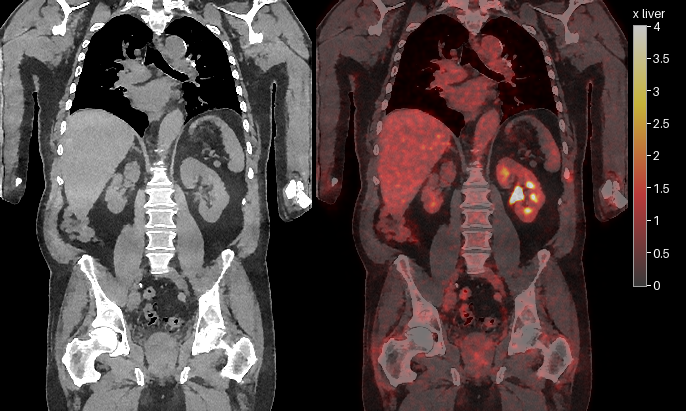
PET/CT with FDG, coronal slice; CT on the left, PET fused with CT on the right.
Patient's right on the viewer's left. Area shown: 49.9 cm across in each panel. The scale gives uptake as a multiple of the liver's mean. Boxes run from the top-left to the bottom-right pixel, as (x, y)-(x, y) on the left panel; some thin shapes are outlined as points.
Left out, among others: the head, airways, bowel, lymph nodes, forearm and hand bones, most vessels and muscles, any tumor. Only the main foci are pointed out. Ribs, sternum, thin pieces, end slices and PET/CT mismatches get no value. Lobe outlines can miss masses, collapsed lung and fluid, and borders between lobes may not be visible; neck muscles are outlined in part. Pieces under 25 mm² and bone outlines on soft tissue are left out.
The plane lies in the middle of the trunk.
| Structure | Location | Uptake |
|---|---|---|
| right adrenal gland | (130, 142)-(139, 150) | - |
| urinary bladder | (151, 331)-(171, 339) | peak uptake 0.8 times the liver's mean |
| left kidney | (180, 157)-(228, 221) | mean uptake 1.5 times the liver's |
| right kidney | (105, 174)-(125, 211) and (123, 162)-(139, 180) | - |
| liver | (61, 107)-(134, 218) | mean uptake on this slice 1.1 times the whole liver's mean |
| left lower lobe | (183, 89)-(240, 120) | mean uptake 0.2 times the liver's |
| right lower lobe | outline (124, 97) (133, 109) (141, 111) (146, 116) (146, 125) (141, 134) (121, 116) (112, 113) (109, 109) (93, 105) (97, 102) (118, 101) | mean uptake 0.2 times the liver's |
| right middle lobe | (70, 77)-(123, 111) | mean uptake 0.2 times the liver's |
| left upper lobe | (166, 16)-(237, 98) | mean uptake 0.2 times the liver's |
| right upper lobe | (79, 14)-(151, 81) | mean uptake 0.2 times the liver's |
| spleen | outline (205, 115) (220, 117) (233, 130) (242, 147) (242, 169) (234, 170) (229, 168) (231, 157) (225, 149) (224, 134) (221, 126) (213, 119) (198, 120) (191, 128) (192, 122) | mean uptake 0.6 times the liver's |
| left atrium | (134, 80)-(168, 109) | mean uptake 0.8 times the liver's |
| aorta | (157, 110)-(182, 156) and (166, 35)-(185, 56) | mean uptake 0.8 times the liver's |
| right iliac artery | (127, 287)-(133, 306) | - |
| left iliac vein | (168, 267)-(187, 288) | mean uptake 0.8 times the liver's |
| right iliac vein | (131, 269)-(142, 309) | - |
| portal and splenic vein | (210, 150)-(215, 156) | - |
| pulmonary artery | (124, 65)-(148, 81) and (174, 59)-(195, 76) | mean uptake 0.9 times the liver's |
| left gluteus medius | (226, 260)-(257, 333) | mean uptake 0.3 times the liver's |
| right gluteus medius | (60, 269)-(86, 341) | mean uptake 0.3 times the liver's |
| left gluteus minimus | (218, 290)-(237, 334) | mean uptake 0.3 times the liver's |
| right gluteus minimus | outline (86, 281) (91, 285) (95, 295) (95, 314) (86, 329) (78, 336) (74, 336) (77, 329) (82, 325) (88, 306) (88, 296) (85, 289) | mean uptake 0.2 times the liver's |
| left iliopsoas | (174, 187)-(220, 293) | mean uptake 0.2 times the liver's |
| right iliopsoas | (94, 191)-(144, 304) | mean uptake 0.2 times the liver's |
| left ilium and acetabulum | outline (225, 249) (233, 250) (234, 256) (231, 265) (224, 272) (219, 282) (219, 304) (223, 328) (212, 331) (207, 335) (207, 340) (211, 346) (210, 349) (194, 354) (192, 347) (199, 315) (199, 299) (210, 289) (221, 274) (224, 266) (222, 251) | mean uptake 0.4 times the liver's |
| left ischium | (180, 365)-(188, 383) | - |
| right ilium and acetabulum | outline (83, 254) (90, 256) (92, 271) (100, 288) (120, 309) (122, 323) (125, 326) (127, 353) (115, 353) (121, 339) (117, 338) (111, 331) (96, 329) (93, 326) (93, 320) (96, 315) (93, 287) (77, 264) (77, 260) | mean uptake 0.5 times the liver's |
| right inferior pubic (ischiopubic) ramus and ischium | (135, 367)-(143, 384) | - |
| left femur | (206, 327)-(256, 383) | mean uptake 0.2 times the liver's |
| right femur | (63, 327)-(117, 386) | mean uptake 0.3 times the liver's |
| left humerus | (286, 177)-(298, 199) | mean uptake 0.2 times the liver's |
| right humerus | (16, 177)-(20, 184) | - |
| left scapula | outline (255, 0) (275, 0) (264, 1) (254, 12) (251, 26) (255, 31) (261, 31) (262, 38) (250, 41) (249, 25) (246, 20) (242, 16) (229, 11) (247, 12) (252, 8) | mean uptake 0.3 times the liver's |
| right scapula | outline (57, 0) (64, 0) (70, 6) (78, 5) (68, 12) (64, 33) (62, 34) (57, 31) (54, 33) (52, 30) (53, 24) (57, 24) (63, 19) (62, 5) | mean uptake 0.2 times the liver's |
| vertebrae (parts of 7 levels) | (132, 0)-(182, 15) and (149, 16)-(165, 30) and (147, 166)-(170, 184) and (144, 187)-(174, 205) and (145, 209)-(176, 225) and (146, 230)-(174, 248) and (146, 252)-(172, 271) | mean uptake 0.6 times the liver's |
| right ribs | (123, 2)-(132, 10) and (142, 14)-(147, 21) and (90, 24)-(103, 30) and (82, 40)-(88, 46) and (79, 52)-(84, 60) and (75, 66)-(81, 75) and (70, 84)-(75, 91) and (65, 100)-(71, 109) and (61, 121)-(64, 134) and (57, 145)-(61, 154) and (57, 176)-(62, 184) | - |
| left ribs | (182, 5)-(189, 11) and (166, 14)-(171, 20) and (206, 25)-(218, 33) and (223, 41)-(229, 49) and (229, 56)-(234, 64) and (232, 70)-(237, 78) and (235, 85)-(241, 94) and (240, 101)-(245, 110) and (243, 119)-(248, 130) and (247, 142)-(250, 153) and (249, 167)-(252, 178) and (242, 199)-(243, 204) | - |
On PET there is increased uptake at (193, 186)-(207, 204), (207, 207)-(215, 214) and (210, 181)-(218, 188), in or next to the left kidney (brightest of these: peak above 4 times the liver's mean, the top of the scale).